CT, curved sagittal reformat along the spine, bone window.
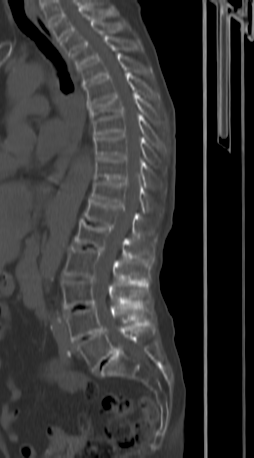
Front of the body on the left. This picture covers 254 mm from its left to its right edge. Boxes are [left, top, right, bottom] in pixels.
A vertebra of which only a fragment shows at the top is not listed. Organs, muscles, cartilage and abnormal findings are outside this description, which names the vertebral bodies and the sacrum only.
The vertebral bodies shown are:
- T1: [43, 2, 62, 21]
- T2: [52, 19, 70, 37]
- T3: [62, 34, 83, 51]
- T4: [73, 48, 93, 65]
- T5: [81, 62, 105, 80]
- T6: [87, 79, 115, 102]
- T7: [88, 98, 123, 117]
- T8: [94, 115, 125, 134]
- T9: [96, 138, 126, 156]
- T10: [96, 160, 126, 179]
- T11: [93, 183, 125, 201]
- T12: [86, 202, 119, 226]
- L1: [76, 224, 108, 248]
- L2: [65, 250, 99, 274]
- L3: [63, 281, 93, 307]
- L4: [67, 309, 101, 339]
- L5: [79, 332, 112, 367]
- Sacrum and coccyx: [101, 346, 172, 449]